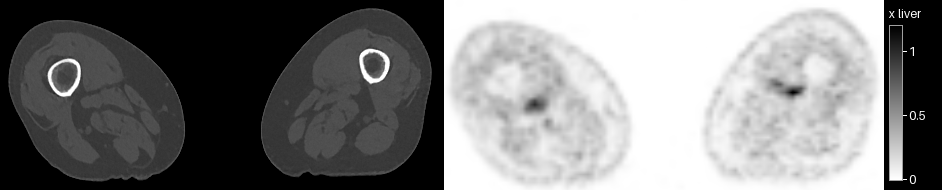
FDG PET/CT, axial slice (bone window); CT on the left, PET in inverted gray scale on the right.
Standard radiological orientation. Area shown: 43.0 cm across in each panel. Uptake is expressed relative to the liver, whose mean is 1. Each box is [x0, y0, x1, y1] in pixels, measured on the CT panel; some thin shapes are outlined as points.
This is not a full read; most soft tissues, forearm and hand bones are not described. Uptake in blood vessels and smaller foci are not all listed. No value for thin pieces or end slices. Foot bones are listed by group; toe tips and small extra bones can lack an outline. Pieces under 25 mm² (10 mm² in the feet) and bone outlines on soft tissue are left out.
Thigh level.
The left femur is at [358, 47, 391, 83], about 0.1 x liver. Right femur [46, 56, 80, 96]: about 0.1 x liver.